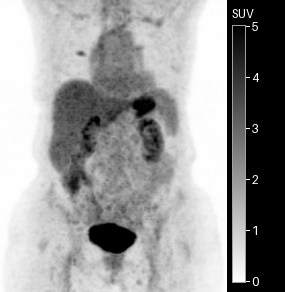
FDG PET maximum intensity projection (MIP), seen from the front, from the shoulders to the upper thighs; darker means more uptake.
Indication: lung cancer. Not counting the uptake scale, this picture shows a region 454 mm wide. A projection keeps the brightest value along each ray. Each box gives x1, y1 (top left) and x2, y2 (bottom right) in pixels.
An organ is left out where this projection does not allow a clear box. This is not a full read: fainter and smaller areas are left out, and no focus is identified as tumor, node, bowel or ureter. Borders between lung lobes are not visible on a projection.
Liver x1=47 y1=79 x2=133 y2=172: projected value about SUV 3.2. The spleen is at x1=132 y1=88 x2=178 y2=136, projected value about SUV 2.4. Right kidney x1=76 y1=112 x2=105 y2=157: peak above SUV 5, the top of the scale. Left kidney, x1=133 y1=116 x2=164 y2=166, peak above SUV 5, the top of the scale. The urinary bladder is at x1=87 y1=222 x2=136 y2=255, peak above SUV 5, the top of the scale.
Further areas of uptake project over the abdomen or pelvis at x1=70 y1=176 x2=77 y2=189; peak SUV 4.7 in this picture.